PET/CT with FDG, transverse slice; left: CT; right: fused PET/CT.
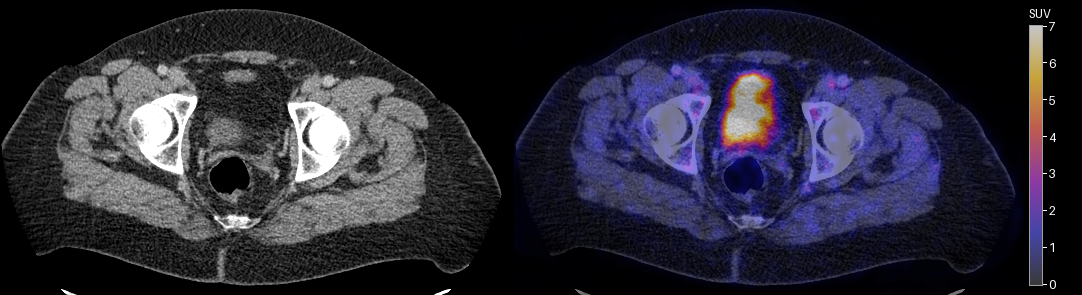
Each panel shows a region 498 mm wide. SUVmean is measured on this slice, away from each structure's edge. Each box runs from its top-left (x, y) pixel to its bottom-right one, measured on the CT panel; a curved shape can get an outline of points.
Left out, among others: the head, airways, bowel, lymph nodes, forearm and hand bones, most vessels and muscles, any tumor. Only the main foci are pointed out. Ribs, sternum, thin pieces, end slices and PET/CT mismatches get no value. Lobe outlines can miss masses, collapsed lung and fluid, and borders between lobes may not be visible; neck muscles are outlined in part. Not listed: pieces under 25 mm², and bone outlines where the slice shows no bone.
Pelvic level.
| Structure | Location | Uptake |
|---|---|---|
| urinary bladder | (206, 117) to (242, 144) and (225, 71) to (251, 81) | peak over SUV 7, where the scale ends |
| left external iliac or femoral artery | (323, 76) to (334, 85) | - |
| right external iliac or femoral artery | (157, 65) to (166, 75) | - |
| left external iliac or femoral vein | (301, 76) to (320, 93) | SUVmean about 1.6 |
| right external iliac or femoral vein | (167, 68) to (185, 85) | SUVmean about 1.7 |
| left gluteus maximus | (260, 174) to (420, 242) | SUVmean about 0.8 |
| right gluteus maximus | (66, 156) to (208, 238) | SUVmean about 0.6 |
| left gluteus medius | (355, 143) to (407, 182) | SUVmean about 0.8 |
| right gluteus medius | (66, 109) to (108, 158) | SUVmean about 1.0 |
| left gluteus minimus | outline (374, 122) (379, 126) (376, 144) (353, 168) (345, 170) (346, 162) (354, 155) (361, 140) (368, 135) | SUVmean about 0.9 |
| right gluteus minimus | outline (107, 109) (111, 111) (114, 127) (120, 136) (133, 146) (136, 156) (127, 155) (107, 138) (103, 128) (103, 114) | - |
| left iliopsoas | (315, 80) to (382, 108) | SUVmean about 0.9 |
| right iliopsoas | (120, 66) to (163, 95) | SUVmean about 0.9 |
| left hip bone around the acetabulum | (288, 101) to (338, 181) | SUVmean about 1.2 |
| right hip bone around the acetabulum | (141, 93) to (197, 173) | SUVmean about 1.2 |
| sacrum | (215, 216) to (257, 227) | SUVmean about 0.7 |
| left femur | (309, 116) to (350, 155) | SUVmean about 0.6 |
| right femur | (129, 103) to (172, 146) | SUVmean about 0.6 |
Increased uptake in or close to the urinary bladder lies at (209, 74) to (258, 143); peak over SUV 7, where the scale ends.